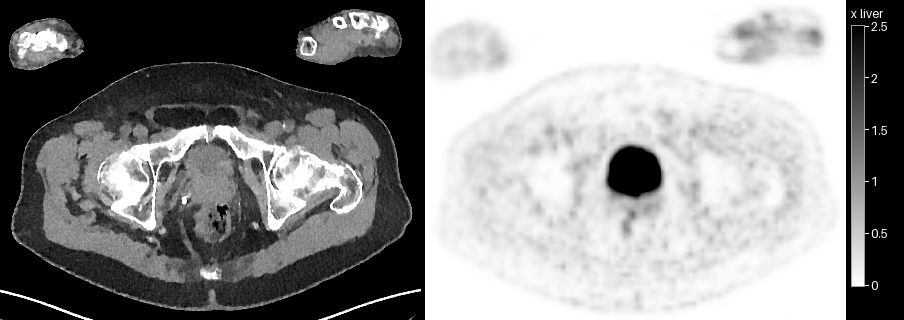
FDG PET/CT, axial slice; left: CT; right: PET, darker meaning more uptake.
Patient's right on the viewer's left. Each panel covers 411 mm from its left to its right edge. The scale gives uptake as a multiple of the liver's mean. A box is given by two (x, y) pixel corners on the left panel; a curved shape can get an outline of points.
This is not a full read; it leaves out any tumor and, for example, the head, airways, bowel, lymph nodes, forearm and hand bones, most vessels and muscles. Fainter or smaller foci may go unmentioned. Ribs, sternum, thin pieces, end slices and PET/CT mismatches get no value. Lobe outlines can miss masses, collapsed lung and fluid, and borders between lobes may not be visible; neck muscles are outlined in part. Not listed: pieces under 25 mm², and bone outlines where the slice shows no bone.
Pelvis.
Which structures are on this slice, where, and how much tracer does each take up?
Anatomy and uptake:
Bladder: (186, 145)-(231, 176); peak above the display maximum of 2.5 x liver
Left femoral artery: (282, 121)-(294, 131)
Right femoral artery: (121, 126)-(130, 135)
Left femoral vein: (265, 121)-(281, 137); about 0.6 x liver
Right femoral vein: (133, 126)-(147, 138)
Left gluteus maximus: outline (364, 209) (370, 212) (369, 221) (363, 231) (352, 237) (328, 243) (266, 274) (238, 275) (234, 272) (241, 259) (261, 252) (319, 216) (330, 213) (352, 215); about 0.3 x liver
Right gluteus maximus: outline (53, 212) (65, 221) (84, 222) (135, 239) (175, 261) (183, 270) (183, 277) (180, 280) (153, 277) (112, 255) (57, 242) (48, 232) (48, 218); about 0.3 x liver
Right gluteus medius: (45, 172)-(81, 220); about 0.3 x liver
Right gluteus minimus: (73, 179)-(86, 203)
Left iliopsoas muscle: (295, 126)-(329, 154); about 0.4 x liver
Right iliopsoas muscle: (88, 130)-(118, 149); about 0.3 x liver
Left acetabulum, ischium and pubis: outline (217, 125) (231, 126) (255, 140) (284, 148) (274, 161) (270, 177) (286, 191) (302, 198) (305, 205) (291, 214) (277, 230) (271, 230) (268, 225) (268, 194) (262, 163) (256, 157) (240, 159) (221, 137) (212, 134); about 0.4 x liver
Right pelvic bone: outline (197, 125) (205, 125) (207, 134) (194, 142) (181, 159) (166, 162) (159, 168) (153, 206) (155, 228) (146, 230) (135, 220) (114, 213) (111, 210) (114, 201) (133, 197) (143, 187) (149, 170) (147, 162) (140, 162) (131, 154) (131, 148) (168, 140) (182, 129); about 0.3 x liver
Coccyx or lowest sacrum: (203, 266)-(218, 279)
Left femur: (274, 148)-(363, 213); about 0.1 x liver
Right femur: (96, 151)-(148, 202); about 0.1 x liver
On PET there is increased uptake at (182, 146)-(235, 196), in or next to the bladder (peak above the display maximum of 2.5 x liver). The bladder's area of uptake on PET is larger than its outline on the CT.